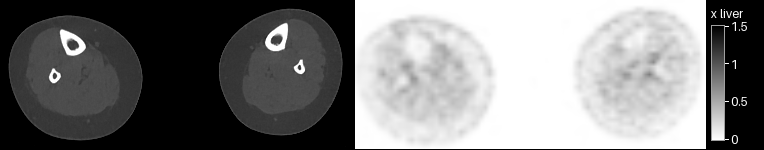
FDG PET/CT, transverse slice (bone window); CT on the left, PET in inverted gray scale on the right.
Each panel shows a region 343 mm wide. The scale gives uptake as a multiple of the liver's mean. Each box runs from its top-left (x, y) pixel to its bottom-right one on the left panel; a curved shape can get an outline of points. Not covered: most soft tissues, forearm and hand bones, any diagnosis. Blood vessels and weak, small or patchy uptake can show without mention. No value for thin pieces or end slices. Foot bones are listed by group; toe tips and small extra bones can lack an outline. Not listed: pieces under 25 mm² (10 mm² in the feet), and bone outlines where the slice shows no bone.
Lower legs.
Left fibula at (294, 58) to (305, 74). Right fibula at (48, 67) to (61, 83). The left tibia is at (265, 21) to (290, 52), mean uptake 0.1 times the liver's. The right tibia is at (59, 29) to (85, 57), mean uptake 0.2 times the liver's.